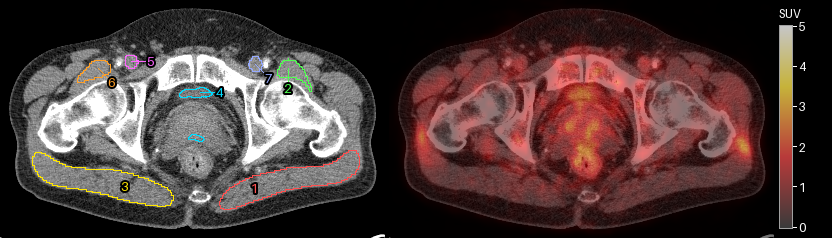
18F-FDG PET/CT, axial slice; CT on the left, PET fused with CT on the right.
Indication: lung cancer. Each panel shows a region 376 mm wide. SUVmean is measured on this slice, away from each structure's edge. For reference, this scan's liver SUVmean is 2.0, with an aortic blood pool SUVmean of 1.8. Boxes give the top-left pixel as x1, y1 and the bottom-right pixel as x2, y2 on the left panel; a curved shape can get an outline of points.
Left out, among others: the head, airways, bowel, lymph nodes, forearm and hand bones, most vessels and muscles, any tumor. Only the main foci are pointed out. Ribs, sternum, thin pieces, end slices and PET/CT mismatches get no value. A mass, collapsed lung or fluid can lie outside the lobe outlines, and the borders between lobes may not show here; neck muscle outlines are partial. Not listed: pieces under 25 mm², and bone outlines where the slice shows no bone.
The slice passes through the pelvis.
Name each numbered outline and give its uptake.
1: left gluteus maximus, SUVmean about 0.6
2: left iliopsoas, SUVmean about 0.8
3: right gluteus maximus, SUVmean about 0.7
4: urinary bladder, peak SUV 2.7 in this picture
5: right femoral vein
6: right iliopsoas, SUVmean about 0.9
7: left femoral vein
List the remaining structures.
Left femoral artery: x1=263 y1=58 x2=270 y2=66
Right femoral artery: x1=115 y1=58 x2=122 y2=65
Left acetabulum, ischium and pubic bone: outline 200,55 224,61 229,69 249,80 264,81 254,98 256,114 284,127 287,134 251,162 243,163 249,138 242,90 235,86 233,91 228,91 210,83 197,82 197,56; SUVmean about 1.3
Right acetabulum and ischium: x1=106 y1=83 x2=144 y2=160; SUVmean about 1.2
Right pubic bone: x1=159 y1=55 x2=193 y2=89; SUVmean about 1.6
Coccyx or lowest sacrum: x1=191 y1=190 x2=208 y2=202
Left femur: x1=260 y1=80 x2=346 y2=156; SUVmean about 0.5
Right femur: x1=38 y1=80 x2=127 y2=151; SUVmean about 0.6